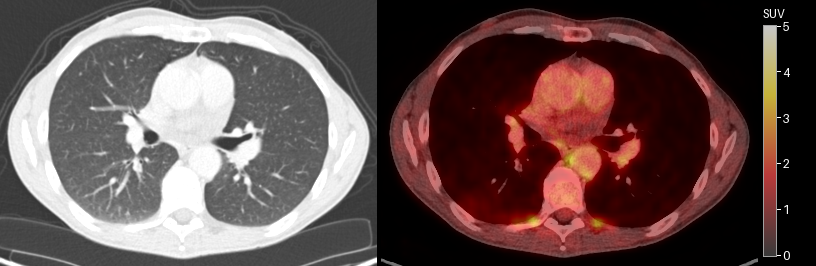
PET/CT with FDG, axial view (lung window); CT on the left, PET fused with CT on the right.
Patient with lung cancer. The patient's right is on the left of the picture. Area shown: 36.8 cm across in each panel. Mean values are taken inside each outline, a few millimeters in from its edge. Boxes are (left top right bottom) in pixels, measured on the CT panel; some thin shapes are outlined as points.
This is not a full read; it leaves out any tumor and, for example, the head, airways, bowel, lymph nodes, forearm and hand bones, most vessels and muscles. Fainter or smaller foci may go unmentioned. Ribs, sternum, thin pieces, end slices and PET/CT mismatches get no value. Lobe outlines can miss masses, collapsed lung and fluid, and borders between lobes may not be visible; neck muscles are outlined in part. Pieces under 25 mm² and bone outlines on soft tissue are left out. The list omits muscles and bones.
The slice passes through the chest.
Anatomy and uptake:
- Left lower lobe: (205 152 324 226); SUVmean about 0.7
- Right lower lobe: (49 137 177 223); SUVmean about 0.8
- Right middle lobe: (49 60 150 140); SUVmean about 0.6
- Left upper lobe: (197 41 328 159); SUVmean about 0.5
- Right upper lobe: (72 35 197 93); SUVmean about 0.4
- Aorta: (158 67 197 108) and (189 146 219 177); SUVmean about 2.1
- Pulmonary artery: (198 64 233 108) and (240 141 259 162) and (137 127 142 134); SUVmean about 2.0